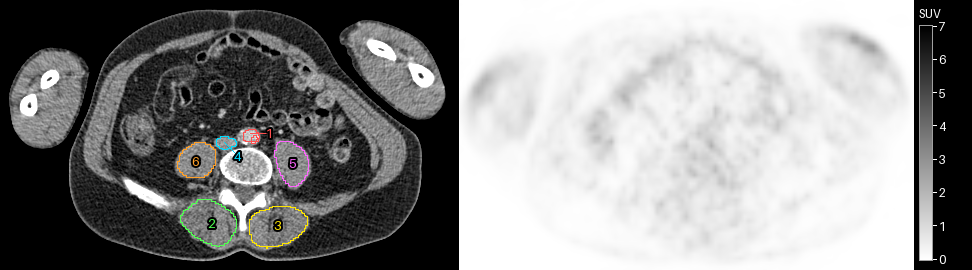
FDG PET/CT, transverse slice; left: CT; right: PET, darker meaning more uptake.
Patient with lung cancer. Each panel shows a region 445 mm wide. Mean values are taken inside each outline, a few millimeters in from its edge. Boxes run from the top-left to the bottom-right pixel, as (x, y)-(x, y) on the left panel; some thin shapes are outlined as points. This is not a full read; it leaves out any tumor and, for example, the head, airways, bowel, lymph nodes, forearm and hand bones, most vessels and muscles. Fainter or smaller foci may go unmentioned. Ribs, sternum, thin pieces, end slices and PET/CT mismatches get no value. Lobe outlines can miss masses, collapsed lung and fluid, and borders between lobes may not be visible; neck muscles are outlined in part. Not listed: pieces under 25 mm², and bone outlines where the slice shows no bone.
Lower abdomen, at the iliac crests.
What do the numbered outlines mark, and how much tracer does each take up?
1: aorta
2: right paraspinal muscles, mean SUV 0.6
3: left paraspinal muscles, mean SUV 0.6
4: IVC
5: left psoas muscle, mean SUV 0.7
6: right psoas muscle, mean SUV 0.6
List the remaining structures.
Right iliac bone: outline (122, 176) (162, 196) (170, 205) (160, 208) (132, 194) (123, 183)
Vertebra: (220, 149)-(271, 185) and outline (226, 192) (230, 192) (242, 206) (262, 195) (265, 205) (256, 206) (245, 213) (245, 229) (240, 229) (240, 215) (236, 207) (222, 202); mean SUV 1.1